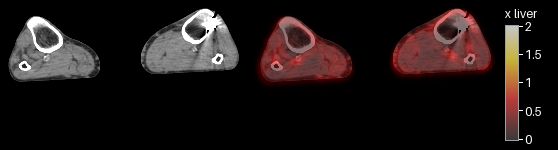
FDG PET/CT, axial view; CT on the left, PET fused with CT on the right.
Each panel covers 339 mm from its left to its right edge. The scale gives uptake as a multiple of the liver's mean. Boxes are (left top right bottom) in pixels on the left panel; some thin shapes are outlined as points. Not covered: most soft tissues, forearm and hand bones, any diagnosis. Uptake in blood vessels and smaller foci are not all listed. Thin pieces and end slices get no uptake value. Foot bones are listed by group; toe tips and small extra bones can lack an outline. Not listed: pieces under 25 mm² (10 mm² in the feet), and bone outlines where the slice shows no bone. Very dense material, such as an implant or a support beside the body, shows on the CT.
Lower legs.
[{"structure": "left fibula", "location": "(212 54 222 63)"}, {"structure": "right fibula", "location": "(19 61 30 70)"}, {"structure": "left tibia", "location": "(182 9 216 44)", "uptake": "mean uptake 0.2 times the liver's"}, {"structure": "right tibia", "location": "(27 17 62 53)", "uptake": "mean uptake 0.2 times the liver's"}]